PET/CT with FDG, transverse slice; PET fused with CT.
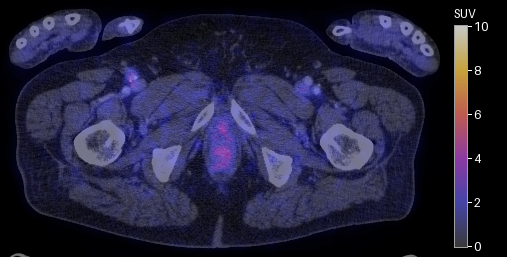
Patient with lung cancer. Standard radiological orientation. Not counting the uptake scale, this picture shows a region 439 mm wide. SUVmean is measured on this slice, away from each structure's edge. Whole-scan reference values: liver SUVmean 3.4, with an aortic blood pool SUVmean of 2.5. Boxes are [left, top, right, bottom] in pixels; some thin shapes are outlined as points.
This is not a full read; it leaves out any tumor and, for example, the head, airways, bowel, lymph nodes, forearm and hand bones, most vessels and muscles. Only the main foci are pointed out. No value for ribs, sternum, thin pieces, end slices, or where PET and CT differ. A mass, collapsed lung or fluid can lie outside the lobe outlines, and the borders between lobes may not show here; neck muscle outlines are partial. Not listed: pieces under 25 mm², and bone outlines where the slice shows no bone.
Pelvic level.
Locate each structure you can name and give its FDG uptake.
Outlined structures:
- Left gluteus maximus: [247, 176, 381, 227]; SUVmean about 0.7
- Right gluteus maximus: [65, 174, 195, 224]; SUVmean about 0.7
- Left iliopsoas: [321, 105, 341, 126]; SUVmean about 1.1
- Right iliopsoas: [99, 99, 123, 121]; SUVmean about 1.4
- Left ischium: [259, 147, 291, 186]; SUVmean about 1.0
- Left pubic bone: [230, 99, 255, 138]; SUVmean about 1.4
- Right ischium: [152, 145, 180, 181]; SUVmean about 1.1
- Right pubic bone: [192, 104, 214, 130]
- Left femur: [320, 124, 374, 170]; SUVmean about 0.8
- Right femur: [74, 120, 125, 166]; SUVmean about 0.7